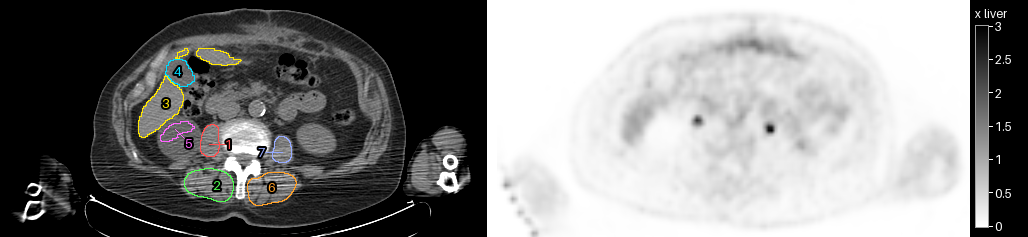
PET/CT with FDG, axial slice; left: CT; right: PET, darker meaning more uptake.
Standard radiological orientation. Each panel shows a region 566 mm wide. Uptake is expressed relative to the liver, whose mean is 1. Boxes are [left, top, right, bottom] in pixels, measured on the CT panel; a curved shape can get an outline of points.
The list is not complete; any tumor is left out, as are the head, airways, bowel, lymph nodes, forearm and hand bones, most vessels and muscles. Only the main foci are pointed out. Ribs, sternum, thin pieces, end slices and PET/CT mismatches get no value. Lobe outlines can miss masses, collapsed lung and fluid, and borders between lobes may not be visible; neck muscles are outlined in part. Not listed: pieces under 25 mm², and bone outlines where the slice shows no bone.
Abdomen.
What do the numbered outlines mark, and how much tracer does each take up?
1: right psoas, mean uptake 0.2 times the liver's
2: right deep back muscles, mean uptake 0.3 times the liver's
3: liver, mean uptake on this slice 0.8 times the whole liver's mean
4: gallbladder, mean uptake 0.3 times the liver's
5: right kidney
6: left deep back muscles, mean uptake 0.3 times the liver's
7: left psoas, mean uptake 0.2 times the liver's
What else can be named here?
Left kidney: [297, 123, 336, 152]
Pancreas: [223, 84, 251, 99]
Aorta: [248, 100, 264, 116]; mean uptake 0.8 times the liver's
Inferior vena cava: [218, 101, 240, 119]; mean uptake 0.7 times the liver's
Vertebrae (parts of two levels): [226, 143, 257, 153] and [222, 157, 233, 169] and [228, 161, 255, 198] and [253, 161, 259, 174]
There is also increased uptake at [280, 125, 286, 131] (peak over 3 x liver, where the scale ends).